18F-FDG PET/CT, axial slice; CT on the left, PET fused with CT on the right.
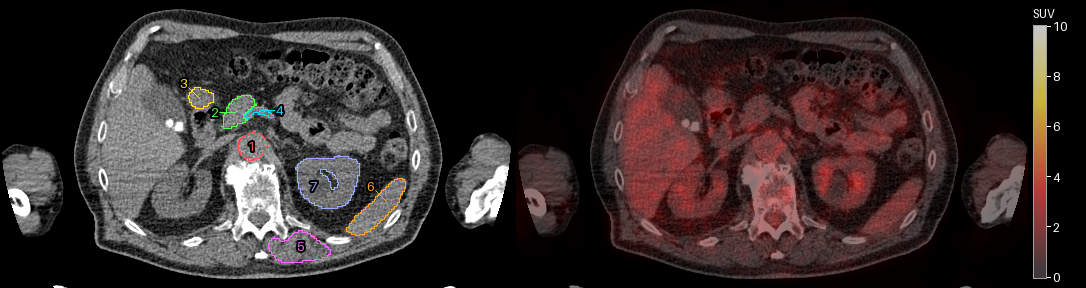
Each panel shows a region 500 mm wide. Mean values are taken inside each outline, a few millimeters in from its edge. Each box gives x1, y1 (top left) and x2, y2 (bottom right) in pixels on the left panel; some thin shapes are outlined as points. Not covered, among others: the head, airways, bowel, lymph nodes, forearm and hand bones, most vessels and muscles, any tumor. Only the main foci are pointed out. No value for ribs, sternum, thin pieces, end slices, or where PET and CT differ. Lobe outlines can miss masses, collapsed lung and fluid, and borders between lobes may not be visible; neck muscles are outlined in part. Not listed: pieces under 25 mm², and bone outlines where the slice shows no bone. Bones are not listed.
The slice passes through the abdomen.
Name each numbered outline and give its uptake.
1: aorta, SUVmean 1.8, similar to the liver
2: pancreas, SUVmean 1.3, below the liver
3: stomach
4: portal and splenic vein
5: left deep back muscles, SUVmean 0.6
6: spleen, SUVmean 1.7, similar to the liver
7: left kidney, SUVmean 1.8, similar to the liver
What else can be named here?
Left adrenal gland: x1=283 y1=138 x2=294 y2=145
Gallbladder: x1=141 y1=83 x2=183 y2=120; SUVmean 1.1, below the liver
Right kidney: x1=152 y1=164 x2=211 y2=217; SUVmean 2.0, similar to the liver
Liver: x1=103 y1=64 x2=183 y2=217; SUVmean 2.0
Inferior vena cava: x1=212 y1=135 x2=228 y2=148
Right deep back muscles: x1=180 y1=235 x2=254 y2=263; SUVmean 0.7